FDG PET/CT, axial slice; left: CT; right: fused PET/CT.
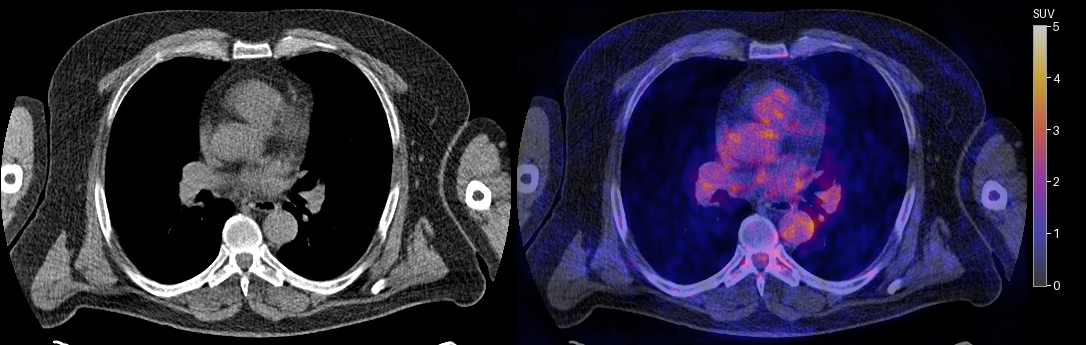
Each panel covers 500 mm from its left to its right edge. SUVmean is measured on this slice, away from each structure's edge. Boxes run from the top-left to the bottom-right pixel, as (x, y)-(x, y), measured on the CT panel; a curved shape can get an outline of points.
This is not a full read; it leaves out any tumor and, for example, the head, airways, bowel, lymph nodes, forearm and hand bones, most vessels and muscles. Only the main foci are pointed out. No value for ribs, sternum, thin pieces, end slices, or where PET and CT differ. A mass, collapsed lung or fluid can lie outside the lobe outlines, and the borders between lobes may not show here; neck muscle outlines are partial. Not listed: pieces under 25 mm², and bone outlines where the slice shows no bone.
The slice passes through the chest.
Anatomy and uptake:
- Left lower lobe: (277, 191)-(387, 278); SUVmean 0.7
- Right lower lobe: (120, 197)-(233, 284); SUVmean 0.7
- Right middle lobe: outline (200, 60) (228, 65) (211, 78) (200, 95) (197, 156) (180, 168) (177, 193) (172, 194) (158, 178) (146, 151) (157, 138) (158, 119) (164, 106) (195, 87); SUVmean 0.5
- Left upper lobe: (288, 52)-(391, 198); SUVmean 0.6
- Right upper lobe: (106, 58)-(199, 234); SUVmean 0.4
- Myocardium: (272, 106)-(310, 144); SUVmean 1.3
- Left atrium: (241, 163)-(280, 187)
- Right atrium: (197, 117)-(210, 148); SUVmean 1.1
- Right ventricle: (224, 78)-(283, 128); SUVmean 1.7
- Aorta: (212, 123)-(257, 159) and (263, 209)-(297, 244); SUVmean 2.1
- Pulmonary artery: (188, 177)-(217, 191) and (311, 194)-(323, 211)
- Left deep back muscles: (249, 280)-(300, 308); SUVmean 0.5
- Right deep back muscles: (192, 280)-(239, 308); SUVmean 0.7
- Left humerus: (466, 181)-(490, 209); SUVmean 1.1
- Right humerus: (1, 165)-(22, 192); SUVmean 0.6
- Left scapula: (372, 281)-(383, 292)
- Sternum: (233, 42)-(271, 58)
- Vertebrae (parts of two levels): (224, 215)-(240, 230) and outline (252, 222) (260, 232) (257, 245) (260, 264) (276, 272) (282, 284) (272, 284) (249, 270) (254, 254) (245, 250) (234, 254) (239, 270) (232, 271) (217, 284) (209, 284) (209, 280) (228, 264) (232, 248) (247, 248) (255, 244) (257, 232) and (241, 277)-(248, 293)
- Right ribs: outline (152, 57) (156, 60) (158, 58) (126, 91) (113, 118) (107, 119) (121, 86) and (95, 185)-(110, 242) and outline (221, 248) (226, 258) (208, 280) (176, 295) (155, 295) (131, 276) (131, 272) (158, 285) (177, 285) (203, 272) (217, 258)
- Left ribs: outline (360, 65) (370, 71) (387, 95) (396, 119) (397, 144) (392, 142) (383, 103) and (380, 188)-(397, 239) and outline (265, 247) (286, 269) (311, 282) (333, 282) (360, 268) (360, 271) (348, 284) (331, 293) (309, 290) (283, 279) (262, 258)